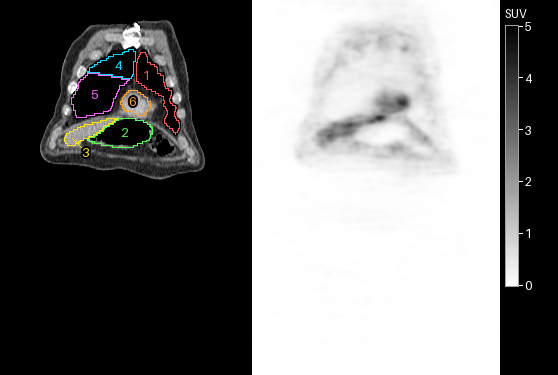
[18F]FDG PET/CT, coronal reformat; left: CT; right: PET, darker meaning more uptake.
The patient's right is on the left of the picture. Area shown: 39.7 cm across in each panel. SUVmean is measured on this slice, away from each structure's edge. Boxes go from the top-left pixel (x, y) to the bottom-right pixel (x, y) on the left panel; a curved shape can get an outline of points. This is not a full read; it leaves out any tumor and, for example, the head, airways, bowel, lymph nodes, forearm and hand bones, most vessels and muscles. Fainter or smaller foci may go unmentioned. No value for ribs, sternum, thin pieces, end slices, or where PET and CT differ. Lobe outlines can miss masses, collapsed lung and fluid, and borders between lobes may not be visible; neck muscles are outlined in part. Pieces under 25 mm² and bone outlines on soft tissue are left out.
The plane lies in the front part of the trunk.
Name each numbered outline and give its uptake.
1: left upper lobe, SUVmean 0.5
2: stomach, SUVmean 0.6
3: liver, SUVmean 2.6
4: right upper lobe, SUVmean 0.4
5: right middle lobe, SUVmean 0.2
6: right ventricle, SUVmean 2.3
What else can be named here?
Sternum: (122, 28) to (139, 48)
Right ribs: (77, 69) to (79, 76) and (68, 84) to (75, 93)